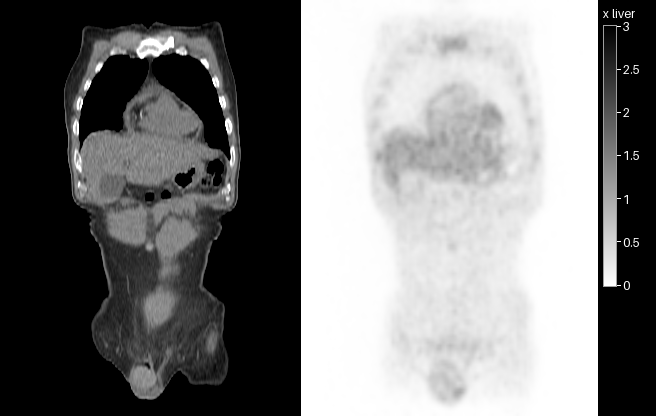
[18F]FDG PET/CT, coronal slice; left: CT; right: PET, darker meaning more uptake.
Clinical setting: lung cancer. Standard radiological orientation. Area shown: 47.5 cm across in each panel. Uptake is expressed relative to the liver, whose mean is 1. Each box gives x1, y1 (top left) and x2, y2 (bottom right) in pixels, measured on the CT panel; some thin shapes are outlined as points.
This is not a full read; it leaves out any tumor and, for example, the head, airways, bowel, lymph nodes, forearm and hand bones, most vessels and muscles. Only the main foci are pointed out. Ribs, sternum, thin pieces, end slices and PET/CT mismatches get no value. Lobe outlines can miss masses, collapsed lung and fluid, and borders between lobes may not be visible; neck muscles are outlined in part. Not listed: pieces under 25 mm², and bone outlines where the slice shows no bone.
The plane lies in the front part of the trunk.
Gallbladder, x1=100 y1=175 x2=123 y2=196, mean uptake 0.5 times the liver's. The liver is at x1=80 y1=131 x2=212 y2=193, mean uptake on this slice 1.0 times the whole liver's mean. Left lower lobe: x1=222 y1=144 x2=228 y2=152. The right middle lobe is at x1=80 y1=100 x2=124 y2=137, mean uptake 0.2 times the liver's. The left upper lobe is at x1=154 y1=53 x2=227 y2=146, mean uptake 0.2 times the liver's. Right upper lobe, x1=86 y1=53 x2=146 y2=99, mean uptake 0.2 times the liver's. Stomach, x1=171 y1=160 x2=204 y2=187, mean uptake 0.7 times the liver's. Myocardium at x1=176 y1=109 x2=200 y2=133. Left ventricle: x1=184 y1=116 x2=196 y2=130. The right ventricle is at x1=140 y1=91 x2=186 y2=137, mean uptake 0.8 times the liver's. Sternum at x1=137 y1=38 x2=164 y2=58. The right ribs are at x1=111 y1=50 x2=115 y2=55 and x1=96 y1=63 x2=101 y2=71 and x1=85 y1=81 x2=90 y2=90 and x1=77 y1=97 x2=82 y2=108 and x1=73 y1=122 x2=78 y2=133 and x1=75 y1=150 x2=80 y2=168. Left ribs: x1=178 y1=50 x2=186 y2=55 and x1=201 y1=59 x2=207 y2=68 and x1=213 y1=78 x2=218 y2=87 and x1=219 y1=97 x2=224 y2=108 and x1=225 y1=119 x2=231 y2=133 and x1=230 y1=147 x2=234 y2=165.